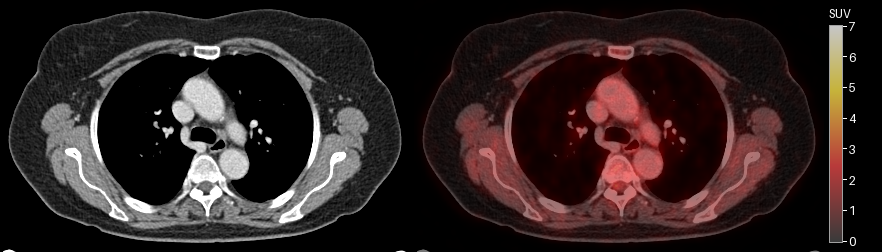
18F-FDG PET/CT, transverse slice; CT on the left, PET fused with CT on the right.
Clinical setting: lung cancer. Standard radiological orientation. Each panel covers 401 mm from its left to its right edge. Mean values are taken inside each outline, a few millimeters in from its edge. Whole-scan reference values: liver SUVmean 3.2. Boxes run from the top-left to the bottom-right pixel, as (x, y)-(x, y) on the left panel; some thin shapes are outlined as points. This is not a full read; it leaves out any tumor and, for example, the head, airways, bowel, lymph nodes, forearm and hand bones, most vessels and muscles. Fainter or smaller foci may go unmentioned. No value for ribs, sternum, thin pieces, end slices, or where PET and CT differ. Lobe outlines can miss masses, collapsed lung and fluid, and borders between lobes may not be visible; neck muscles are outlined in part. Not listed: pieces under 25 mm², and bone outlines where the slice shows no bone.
Chest.
Outlined structures:
Left lower lobe: (233, 171)-(298, 200); SUVmean 0.5, well below the liver
Right lower lobe: (124, 157)-(190, 204); SUVmean 0.4, well below the liver
Left upper lobe: (210, 55)-(312, 173); SUVmean 0.5, well below the liver
Right upper lobe: (97, 55)-(207, 185); SUVmean 0.5, well below the liver
Aorta: (184, 78)-(224, 120) and (219, 149)-(249, 179); SUVmean 1.9, below the liver
Pulmonary artery: (231, 126)-(243, 140)
Left deep back muscles: (211, 200)-(238, 219); SUVmean 0.9
Right deep back muscles: (176, 201)-(203, 219); SUVmean 0.9
Left scapula: outline (336, 152) (343, 152) (344, 158) (334, 164) (329, 180) (302, 203) (301, 216) (280, 221) (284, 213) (328, 178) (330, 160)
Right scapula: outline (68, 148) (74, 148) (79, 152) (83, 177) (91, 185) (100, 189) (124, 213) (126, 219) (110, 214) (110, 203) (99, 190) (89, 186) (81, 178) (77, 161) (66, 153)
Sternum: (194, 46)-(219, 59)
Vertebrae (parts of two levels): (188, 155)-(221, 182) and (211, 188)-(220, 193) and (191, 189)-(201, 193) and (190, 192)-(221, 214); SUVmean 2.2
Right ribs: (91, 109)-(101, 162) and (178, 180)-(189, 199) and (125, 198)-(155, 213)
Left ribs: (308, 112)-(318, 167) and (221, 177)-(233, 195) and (270, 191)-(292, 207)